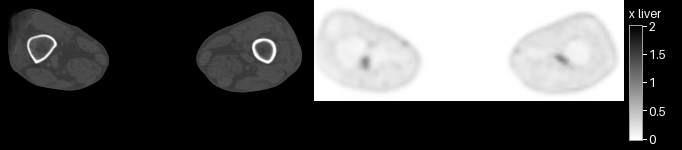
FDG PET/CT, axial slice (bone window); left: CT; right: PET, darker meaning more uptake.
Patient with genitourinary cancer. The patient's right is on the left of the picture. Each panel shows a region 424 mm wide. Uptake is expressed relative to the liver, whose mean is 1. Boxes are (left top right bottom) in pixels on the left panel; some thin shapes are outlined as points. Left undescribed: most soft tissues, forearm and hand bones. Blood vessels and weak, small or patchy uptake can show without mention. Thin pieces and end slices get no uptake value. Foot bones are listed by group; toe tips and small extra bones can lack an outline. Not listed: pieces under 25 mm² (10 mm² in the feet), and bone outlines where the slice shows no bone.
Thigh level.
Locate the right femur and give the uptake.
At (27 34 56 62); mean uptake 0.1 times the liver's.
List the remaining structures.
Left femur: (252 38 276 63); mean uptake 0.1 times the liver's